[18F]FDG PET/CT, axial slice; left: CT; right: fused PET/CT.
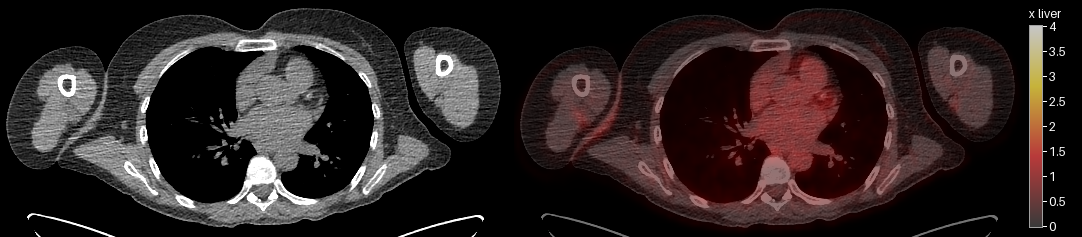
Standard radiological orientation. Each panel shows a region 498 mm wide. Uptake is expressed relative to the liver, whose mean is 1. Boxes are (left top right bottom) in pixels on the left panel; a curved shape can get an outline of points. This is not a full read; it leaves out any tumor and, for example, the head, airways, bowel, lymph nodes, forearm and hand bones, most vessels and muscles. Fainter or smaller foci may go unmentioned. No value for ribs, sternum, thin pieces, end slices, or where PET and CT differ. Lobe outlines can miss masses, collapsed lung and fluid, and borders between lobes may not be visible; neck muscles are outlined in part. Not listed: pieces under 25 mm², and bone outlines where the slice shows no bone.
Thoracic level.
Structures:
Left lower lobe: (282 138 369 197); mean uptake 0.4 times the liver's
Right lower lobe: (149 130 255 202); mean uptake 0.3 times the liver's
Right middle lobe: (152 81 235 136); mean uptake 0.3 times the liver's
Left upper lobe: (295 46 374 143); mean uptake 0.2 times the liver's
Right upper lobe: outline 204,47 217,47 238,54 261,53 247,63 234,80 195,80 179,86 158,104 151,120 154,131 147,134 147,109 159,80 176,61; mean uptake 0.2 times the liver's
Left atrium: (244 107 305 146); mean uptake 0.8 times the liver's
Right atrium: (235 65 259 104); mean uptake 0.8 times the liver's
Right ventricle: (283 58 313 89); mean uptake 0.8 times the liver's
Aorta: (256 77 286 105) and (273 150 298 171); mean uptake 0.8 times the liver's
Left deep back muscles: (269 202 300 217); mean uptake 0.4 times the liver's
Right deep back muscles: (228 202 259 217); mean uptake 0.3 times the liver's
Left humerus: (436 55 452 76); mean uptake 0.3 times the liver's
Right humerus: (58 74 75 96); mean uptake 0.3 times the liver's
Left scapula: (363 165 385 192)
Right scapula: (124 161 156 194)
Sternum: (238 39 275 51)
Vertebrae (parts of two levels): (248 158 274 186) and (269 190 277 198) and (248 193 256 200) and (248 199 273 209)
Right ribs: (160 51 187 75) and (141 98 148 112) and (140 127 146 143) and (151 159 159 178) and (228 181 249 204) and (177 196 194 207)
Left ribs: (328 48 344 60) and (360 73 370 86) and (372 104 379 117) and (371 131 376 149) and (349 167 364 191) and (275 180 314 204)